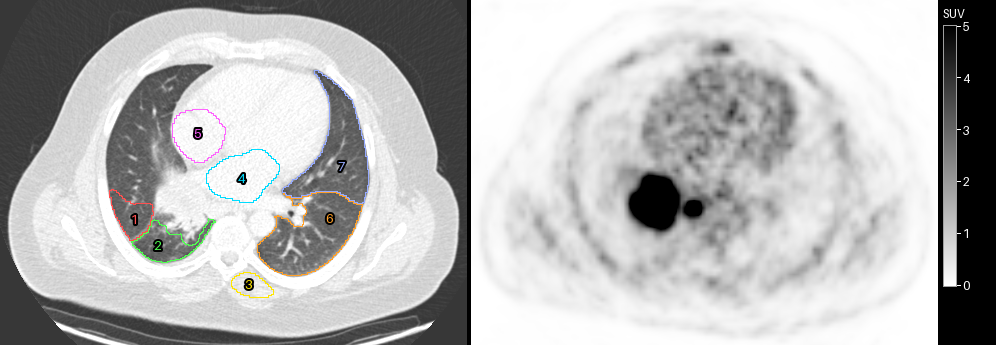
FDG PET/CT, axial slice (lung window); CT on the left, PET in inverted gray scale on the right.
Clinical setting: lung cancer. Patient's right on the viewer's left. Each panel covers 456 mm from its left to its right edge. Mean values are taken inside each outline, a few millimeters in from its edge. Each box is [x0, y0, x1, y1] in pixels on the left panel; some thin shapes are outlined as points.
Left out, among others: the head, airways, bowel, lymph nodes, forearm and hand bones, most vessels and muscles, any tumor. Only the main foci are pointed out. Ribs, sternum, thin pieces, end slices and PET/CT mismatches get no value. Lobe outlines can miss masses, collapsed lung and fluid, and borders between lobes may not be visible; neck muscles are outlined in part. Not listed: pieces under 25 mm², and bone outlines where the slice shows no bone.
Chest.
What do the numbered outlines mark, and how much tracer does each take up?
1: right upper lobe, SUVmean 0.7
2: right lower lobe, SUVmean 0.8
3: left deep back muscles, SUVmean 1.5
4: left atrium, SUVmean 1.6
5: right atrium, SUVmean 1.9
6: left lower lobe, SUVmean 0.7
7: left upper lobe, SUVmean 0.7
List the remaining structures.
Right middle lobe: [106, 64, 211, 203]; SUVmean 0.6
Myocardium: outline 294,75 310,76 319,84 327,104 327,117 315,151 304,165 288,171 282,168 282,164 300,148 314,120 314,99 309,90 302,85 292,86 267,122 262,125 243,123 274,87; SUVmean 2.3
Left ventricle: [245, 86, 313, 165]; SUVmean 1.9
Right ventricle: [203, 66, 293, 126]; SUVmean 2.1
Aorta: [249, 210, 275, 235] and [226, 130, 242, 151]; SUVmean 1.8
Right deep back muscles: [179, 269, 219, 292]; SUVmean 0.8
Left scapula: outline 400,223 405,225 403,235 382,250 376,263 368,271 354,278 373,261 378,249
Right scapula: outline 64,217 72,220 90,255 99,264 111,269 114,274 101,268 87,255 81,243 63,227
Sternum: [228, 42, 263, 58]
Vertebrae (parts of two levels): [212, 254, 223, 266] and [233, 258, 245, 266] and [210, 263, 245, 279]
Right ribs: [139, 55, 162, 75] and [105, 101, 121, 134] and outline 102,183 119,232 146,263 159,267 179,266 195,260 209,246 213,251 210,258 185,274 172,276 148,274 132,265 115,245 106,226 100,205
Left ribs: [328, 67, 355, 97] and [365, 127, 375, 166] and outline 365,215 368,216 367,225 355,251 332,275 316,285 291,287 274,282 245,258 252,243 252,253 273,272 289,278 311,275 336,259
An area of increased uptake lies in the chest, right of the midline, next to the right lower lobe, covering [158, 173, 209, 230]; peak above SUV 5, the top of the scale. A focus of increased uptake lies in the chest, near the midline, next to the left atrium, at [211, 200, 232, 217]; peak above SUV 5, the top of the scale.